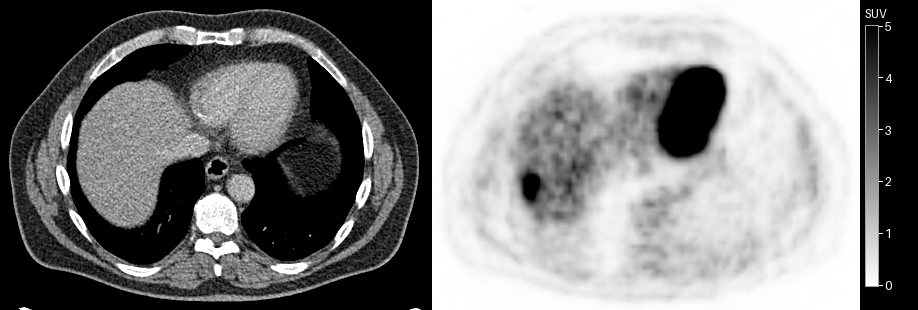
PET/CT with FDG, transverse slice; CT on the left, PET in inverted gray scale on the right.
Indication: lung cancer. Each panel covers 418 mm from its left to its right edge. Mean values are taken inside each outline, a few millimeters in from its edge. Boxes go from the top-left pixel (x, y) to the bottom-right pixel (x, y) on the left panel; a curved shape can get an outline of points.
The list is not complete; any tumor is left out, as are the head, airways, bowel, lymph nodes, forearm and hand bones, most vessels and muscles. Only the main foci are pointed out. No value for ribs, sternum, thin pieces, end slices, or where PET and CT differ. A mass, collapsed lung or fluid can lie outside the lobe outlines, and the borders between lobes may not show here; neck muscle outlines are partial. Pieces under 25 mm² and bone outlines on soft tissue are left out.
Lower chest and upper abdomen.
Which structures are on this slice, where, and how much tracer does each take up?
Anatomy and uptake:
Liver: (77, 82) to (188, 224); mean SUV 2.5 outside the focus
Lower lobe of the left lung: (242, 110) to (362, 260); mean SUV 0.7
Lower lobe of the right lung: outline (77, 117) (81, 119) (74, 149) (76, 178) (82, 196) (102, 225) (100, 230) (104, 236) (115, 226) (137, 230) (152, 217) (159, 196) (171, 183) (171, 165) (194, 159) (201, 162) (204, 189) (193, 204) (187, 229) (181, 240) (158, 260) (152, 263) (125, 260) (103, 247) (86, 226) (72, 196) (68, 172) (72, 127); mean SUV 0.6
Middle lobe of the right lung: outline (163, 43) (190, 49) (162, 69) (153, 67) (139, 79) (114, 84) (84, 115) (77, 116) (83, 97) (102, 74) (134, 51); mean SUV 0.5
Upper lobe of the left lung: (308, 59) to (352, 119); mean SUV 0.5
Heart muscle: (229, 63) to (299, 153); above the display maximum of SUV 5
Right atrium: (191, 114) to (208, 127)
Left ventricle: (254, 71) to (290, 130); above the display maximum of SUV 5
Right ventricle: (189, 60) to (270, 124); mean SUV 2.9
Aorta: (226, 174) to (255, 203); mean SUV 1.2
IVC: (177, 133) to (208, 156); mean SUV 2.0
Left paraspinal muscles: (223, 256) to (265, 283); mean SUV 1.1
Right paraspinal muscles: (168, 254) to (212, 281); mean SUV 0.7
Sternum: (195, 31) to (232, 44)
Vertebrae (parts of two levels): (197, 195) to (237, 234) and (195, 242) to (239, 257) and (214, 265) to (220, 275); mean SUV 1.6
Right ribs: (89, 50) to (121, 78) and (62, 114) to (71, 147) and (57, 167) to (68, 193) and (71, 211) to (90, 241) and (119, 264) to (159, 275)
Left ribs: outline (317, 50) (341, 74) (345, 86) (342, 86) (313, 58) and (363, 124) to (372, 158) and (356, 179) to (370, 209) and (331, 220) to (352, 249) and (271, 264) to (305, 273)
Focal uptake in the liver, at (90, 171) to (109, 202): peak above the display maximum of SUV 5.